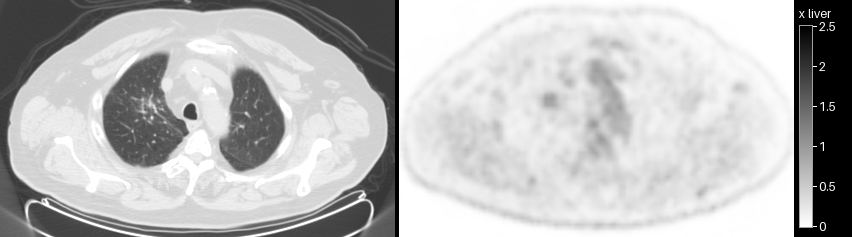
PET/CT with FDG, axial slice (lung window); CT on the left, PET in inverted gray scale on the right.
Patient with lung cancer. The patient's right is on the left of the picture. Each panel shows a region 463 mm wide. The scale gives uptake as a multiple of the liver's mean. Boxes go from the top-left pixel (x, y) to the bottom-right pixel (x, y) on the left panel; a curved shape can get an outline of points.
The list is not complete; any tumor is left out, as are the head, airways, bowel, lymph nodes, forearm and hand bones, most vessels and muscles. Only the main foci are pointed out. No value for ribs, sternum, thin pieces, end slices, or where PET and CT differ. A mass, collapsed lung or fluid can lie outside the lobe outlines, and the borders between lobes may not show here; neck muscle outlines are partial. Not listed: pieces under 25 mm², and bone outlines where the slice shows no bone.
Chest.
Outlined structures:
Left lower lobe: (231, 165) to (244, 172)
Left upper lobe: (220, 65) to (284, 169); mean uptake 0.2 times the liver's
Right upper lobe: (102, 52) to (188, 167); mean uptake 0.2 times the liver's
Aorta: (202, 96) to (228, 133)
Left deep back muscles: (197, 172) to (225, 195); mean uptake 0.3 times the liver's
Right deep back muscles: (157, 171) to (188, 194); mean uptake 0.3 times the liver's
Left scapula: outline (318, 138) (327, 139) (330, 145) (322, 149) (316, 157) (315, 166) (308, 179) (308, 192) (303, 195) (297, 192) (300, 176) (296, 173) (258, 184) (261, 180) (299, 165) (307, 158); mean uptake 0.3 times the liver's
Right scapula: outline (66, 136) (72, 141) (75, 156) (87, 168) (116, 176) (127, 184) (115, 179) (101, 178) (95, 189) (89, 191) (87, 187) (90, 179) (86, 171) (75, 160) (67, 145) (55, 141) (56, 138)
Sternum: (187, 39) to (224, 54)
Vertebrae (parts of two levels): (185, 132) to (210, 155) and (180, 158) to (189, 164) and outline (208, 161) (212, 162) (212, 166) (203, 170) (197, 176) (191, 192) (188, 194) (186, 192) (190, 183) (190, 171) (182, 163) (198, 166) and (167, 165) to (181, 177); mean uptake 0.7 times the liver's
Right ribs: (116, 54) to (138, 78) and (93, 94) to (101, 109) and (92, 123) to (103, 144) and (164, 154) to (181, 171)
Left ribs: (280, 99) to (291, 119) and (277, 136) to (289, 157) and (220, 168) to (250, 180)